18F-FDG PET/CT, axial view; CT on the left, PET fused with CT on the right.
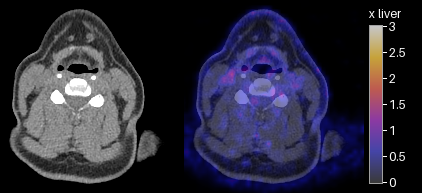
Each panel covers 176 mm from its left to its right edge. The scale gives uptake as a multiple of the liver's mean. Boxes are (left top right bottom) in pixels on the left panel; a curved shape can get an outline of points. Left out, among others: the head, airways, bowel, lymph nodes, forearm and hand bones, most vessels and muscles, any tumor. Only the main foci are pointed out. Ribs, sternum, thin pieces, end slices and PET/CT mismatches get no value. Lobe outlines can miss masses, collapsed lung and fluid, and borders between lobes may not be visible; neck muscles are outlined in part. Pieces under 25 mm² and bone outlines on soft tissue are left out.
Middle of the neck.
| Structure | Location |
|---|---|
| cervical vertebrae (parts of two levels) | (70 79 86 86) and (65 85 72 93) and (82 87 89 95) and (51 90 63 101) and (90 94 103 103) and (53 100 61 103) and (91 102 103 106) |